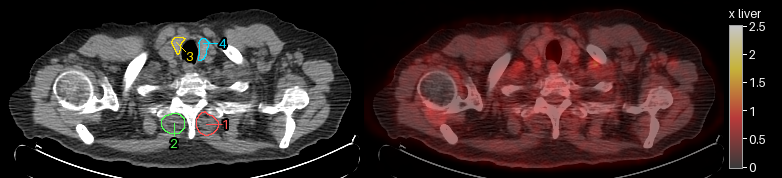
PET/CT with FDG, axial slice; CT on the left, PET fused with CT on the right.
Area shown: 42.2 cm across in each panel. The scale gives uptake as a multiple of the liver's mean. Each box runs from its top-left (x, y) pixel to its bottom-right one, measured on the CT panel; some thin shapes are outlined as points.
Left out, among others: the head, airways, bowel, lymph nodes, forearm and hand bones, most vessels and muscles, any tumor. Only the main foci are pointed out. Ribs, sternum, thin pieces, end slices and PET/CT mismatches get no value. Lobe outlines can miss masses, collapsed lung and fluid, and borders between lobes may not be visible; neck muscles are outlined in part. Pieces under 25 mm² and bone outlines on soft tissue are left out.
Lower neck and top of the chest.
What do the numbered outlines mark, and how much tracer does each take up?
1: left deep back muscles, mean uptake 0.5 times the liver's
2: right deep back muscles, mean uptake 0.4 times the liver's
3: right thyroid lobe
4: left thyroid lobe
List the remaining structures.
Left clavicle: (223, 45) to (242, 63)
Right clavicle: (126, 55) to (144, 87)
Right humerus: (54, 70) to (93, 111); mean uptake 0.2 times the liver's
Left scapula: outline (295, 86) (306, 92) (308, 101) (292, 112) (294, 130) (288, 144) (281, 147) (286, 116) (282, 112) (265, 111) (259, 105) (274, 106) (281, 101) (288, 89); mean uptake 0.4 times the liver's
Right scapula: (78, 85) to (118, 113) and (76, 124) to (92, 143); mean uptake 0.3 times the liver's
Vertebrae (parts of two levels): (176, 78) to (205, 96) and (157, 99) to (183, 117) and outline (201, 100) (204, 100) (206, 104) (195, 115) (193, 136) (189, 137) (189, 124) (182, 112) (182, 107) (184, 105) (194, 107) and (208, 107) to (221, 116); mean uptake 0.7 times the liver's
Right ribs: (136, 85) to (154, 95) and (150, 105) to (160, 112)
Left ribs: (229, 80) to (248, 91) and (216, 102) to (251, 113)